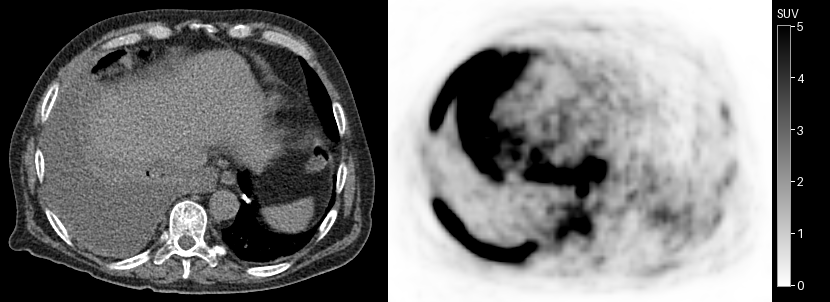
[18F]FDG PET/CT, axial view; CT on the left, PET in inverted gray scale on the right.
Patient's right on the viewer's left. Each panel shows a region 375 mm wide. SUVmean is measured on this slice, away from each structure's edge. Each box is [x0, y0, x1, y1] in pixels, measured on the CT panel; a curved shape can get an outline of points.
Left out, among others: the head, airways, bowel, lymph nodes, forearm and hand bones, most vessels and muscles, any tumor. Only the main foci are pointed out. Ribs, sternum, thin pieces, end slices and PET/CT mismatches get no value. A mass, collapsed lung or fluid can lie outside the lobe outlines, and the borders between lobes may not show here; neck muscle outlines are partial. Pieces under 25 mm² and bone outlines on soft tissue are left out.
Level of the lung bases and upper abdomen.
[{"structure": "liver", "location": "[85, 52, 267, 174]", "uptake": "SUVmean 2.1 away from the focus"}, {"structure": "left lower lobe", "location": "[222, 199, 316, 262] and [240, 172, 251, 197] and [326, 195, 333, 211]", "uptake": "SUVmean 1.2, below the liver"}, {"structure": "left upper lobe", "location": "outline 302,61 318,76 330,99 338,130 336,140 326,134 315,111"}, {"structure": "spleen", "location": "[271, 200, 309, 232]", "uptake": "SUVmean 2.5, above the liver"}, {"structure": "aorta", "location": "[209, 190, 239, 220]", "uptake": "SUVmean 2.1, similar to the liver"}, {"structure": "inferior vena cava", "location": "[171, 147, 207, 169]"}, {"structure": "left deep back muscles", "location": "[191, 260, 236, 282]", "uptake": "SUVmean 0.9"}, {"structure": "right deep back muscles", "location": "[140, 260, 181, 279]", "uptake": "SUVmean 1.1"}, {"structure": "vertebrae (parts of two levels)", "location": "[153, 201, 217, 266] and [183, 260, 188, 277]", "uptake": "SUVmean 2.1"}, {"structure": "right ribs", "location": "[41, 86, 57, 120] and [35, 150, 44, 182] and [46, 210, 71, 245] and [161, 233, 166, 241] and [114, 252, 149, 268]"}, {"structure": "left ribs", "location": "[334, 104, 344, 135] and [337, 166, 345, 192] and [317, 212, 334, 240] and [213, 247, 223, 254] and [246, 264, 288, 275]"}]
Increased uptake at the edge of the liver covers [41, 49, 147, 182] (peak above SUV 5, the top of the scale). An area of increased uptake lies in the lower chest or upper abdomen, right of the midline, next to a right rib, covering [45, 198, 150, 263]; peak above SUV 5, the top of the scale. An area of increased uptake lies in the abdomen, near the midline, next to the liver and the spine, covering [134, 143, 219, 240]; peak above SUV 5, the top of the scale.